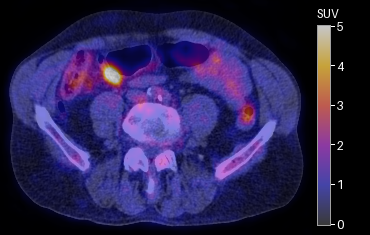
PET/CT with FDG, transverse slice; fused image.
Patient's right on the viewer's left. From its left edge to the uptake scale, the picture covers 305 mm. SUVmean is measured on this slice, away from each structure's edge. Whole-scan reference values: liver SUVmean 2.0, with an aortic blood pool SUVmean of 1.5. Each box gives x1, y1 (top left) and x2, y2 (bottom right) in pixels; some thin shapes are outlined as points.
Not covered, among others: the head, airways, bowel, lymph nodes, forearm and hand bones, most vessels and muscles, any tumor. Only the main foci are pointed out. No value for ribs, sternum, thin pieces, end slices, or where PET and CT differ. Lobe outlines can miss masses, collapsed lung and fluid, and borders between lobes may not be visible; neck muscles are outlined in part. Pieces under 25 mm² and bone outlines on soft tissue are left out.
Level of the iliac crests.
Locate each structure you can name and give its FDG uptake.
Left common iliac artery: x1=159 y1=90 x2=170 y2=102. Right common iliac artery at x1=148 y1=87 x2=159 y2=97. Left deep back muscles x1=162 y1=169 x2=213 y2=214: SUVmean 0.8. The right deep back muscles are at x1=89 y1=163 x2=144 y2=211, SUVmean 0.8. Left gluteus medius at x1=256 y1=152 x2=265 y2=165. The right gluteus medius is at x1=42 y1=136 x2=70 y2=166. Left psoas, x1=182 y1=95 x2=215 y2=142, SUVmean 1.0. Right psoas x1=91 y1=93 x2=122 y2=140: SUVmean 1.0. The left ilium is at outline 270,119 276,121 270,137 247,162 217,179 219,164 247,146, SUVmean 1.6. Right ilium outline 34,104 47,110 69,143 87,153 88,168 85,171 72,163 59,144 40,128 34,117: SUVmean 1.3. Vertebrae (parts of two levels), x1=123 y1=103 x2=178 y2=140 and x1=125 y1=149 x2=141 y2=168 and x1=165 y1=150 x2=176 y2=171 and x1=129 y1=152 x2=147 y2=171 and x1=156 y1=153 x2=168 y2=169 and x1=148 y1=180 x2=153 y2=192, SUVmean 1.5.
Further areas of uptake in the abdomen or pelvis: x1=104 y1=66 x2=120 y2=83; peak above SUV 5, the top of the scale.